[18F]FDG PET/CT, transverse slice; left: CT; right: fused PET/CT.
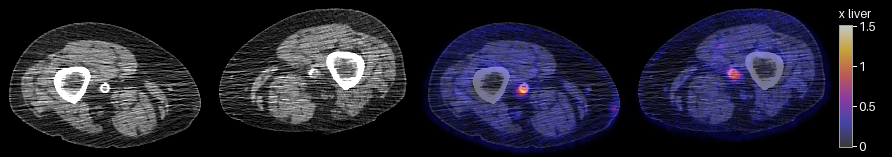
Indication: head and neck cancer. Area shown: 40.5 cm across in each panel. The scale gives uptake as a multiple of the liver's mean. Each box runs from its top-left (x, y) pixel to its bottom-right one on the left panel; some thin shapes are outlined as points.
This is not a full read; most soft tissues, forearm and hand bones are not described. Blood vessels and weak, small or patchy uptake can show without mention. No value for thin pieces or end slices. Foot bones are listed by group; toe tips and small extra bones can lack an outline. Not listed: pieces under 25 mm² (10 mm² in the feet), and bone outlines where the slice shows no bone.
Thighs.
| Structure | Location | Uptake |
|---|---|---|
| left femur | (326, 51) to (364, 89) | mean uptake 0.1 times the liver's |
| right femur | (53, 66) to (90, 103) | mean uptake 0.1 times the liver's |